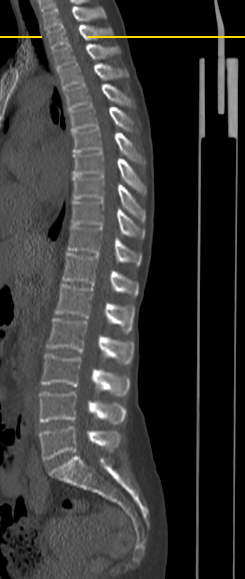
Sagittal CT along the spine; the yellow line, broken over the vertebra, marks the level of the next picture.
The line crosses the T2 vertebral body.
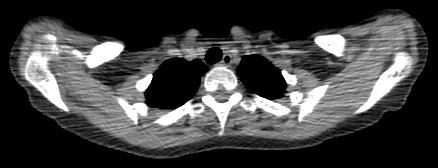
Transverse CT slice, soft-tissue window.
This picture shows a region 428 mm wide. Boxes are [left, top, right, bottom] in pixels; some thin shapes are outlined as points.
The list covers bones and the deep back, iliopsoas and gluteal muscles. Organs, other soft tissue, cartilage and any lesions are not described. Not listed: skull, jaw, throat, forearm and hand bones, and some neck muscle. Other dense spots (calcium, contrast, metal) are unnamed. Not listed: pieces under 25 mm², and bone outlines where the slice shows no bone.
T2: [205, 66, 236, 90] and outline 239,96 241,98 228,109 222,133 220,133 222,125 219,116 210,105 203,101 203,97 213,99 217,103 225,103 231,97. Part of T3: [189, 103, 202, 116] and [242, 100, 254, 110]. Left rib 1 at [282, 71, 296, 84]. Left rib 2 at [291, 92, 301, 104]. The left rib 3 is at [253, 97, 288, 115]. The right rib 1 is at [135, 74, 151, 90]. The right rib 2 is at [134, 103, 145, 115]. The right rib 3 is at outline 190,102 192,106 189,111 173,122 168,124 157,122 157,120 175,109. Left clavicle: [315, 36, 361, 56]. The right clavicle is at [59, 43, 122, 66]. The left scapula is at outline 387,28 395,30 404,43 407,56 404,73 366,109 359,111 380,76 393,63 392,56 382,48 379,40 and [301, 88, 324, 114]. The right scapula is at [28, 34, 66, 109] and [123, 104, 135, 119]. Left paraspinal muscles at [228, 108, 256, 130]. Right paraspinal muscles: [189, 109, 218, 132].